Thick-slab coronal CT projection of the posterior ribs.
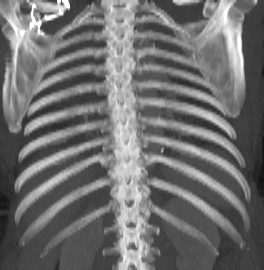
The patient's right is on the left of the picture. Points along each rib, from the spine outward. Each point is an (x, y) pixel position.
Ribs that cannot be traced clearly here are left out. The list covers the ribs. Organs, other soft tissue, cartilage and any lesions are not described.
Right 1st rib: (90, 10)
Left 1st rib: (148, 7) (170, 18)
Right 2nd rib: (91, 20) (70, 28)
Left 2nd rib: (149, 18) (170, 27)
Right 3rd rib: (91, 34) (70, 41)
Left 3rd rib: (149, 34) (170, 39)
Right 4th rib: (90, 51) (69, 57) (48, 69)
Left 4th rib: (149, 51) (169, 55) (190, 62)
Right 5th rib: (90, 66) (69, 74) (49, 81)
Left 5th rib: (148, 66) (169, 71) (190, 76)
Right 6th rib: (91, 86) (70, 91) (51, 99)
Left 6th rib: (149, 84) (170, 87) (191, 92)
Right 7th rib: (93, 107) (72, 111) (52, 117)
Left 7th rib: (150, 100) (172, 105) (193, 110)
Right 8th rib: (95, 124) (75, 130) (55, 138)
Left 8th rib: (153, 121) (174, 125) (196, 131)
Right 9th rib: (97, 141) (77, 150) (57, 158)
Left 9th rib: (155, 139) (177, 145) (198, 153)
Right 10th rib: (98, 157) (78, 167) (58, 179)
Left 10th rib: (157, 156) (178, 166) (199, 175)
Right 11th rib: (99, 182) (79, 192) (59, 205)
Left 11th rib: (158, 183) (179, 191) (201, 205)
Right 12th rib: (101, 210) (81, 222) (62, 235)
Left 12th rib: (160, 212) (182, 225) (204, 238)